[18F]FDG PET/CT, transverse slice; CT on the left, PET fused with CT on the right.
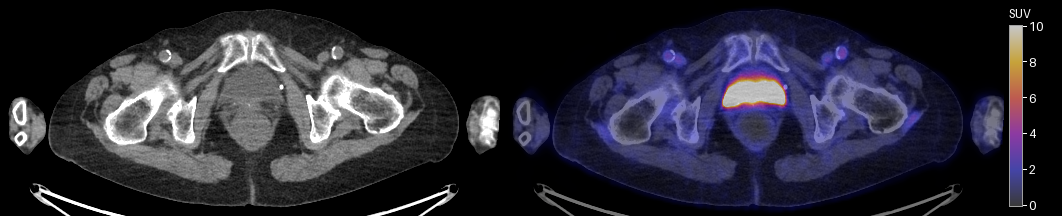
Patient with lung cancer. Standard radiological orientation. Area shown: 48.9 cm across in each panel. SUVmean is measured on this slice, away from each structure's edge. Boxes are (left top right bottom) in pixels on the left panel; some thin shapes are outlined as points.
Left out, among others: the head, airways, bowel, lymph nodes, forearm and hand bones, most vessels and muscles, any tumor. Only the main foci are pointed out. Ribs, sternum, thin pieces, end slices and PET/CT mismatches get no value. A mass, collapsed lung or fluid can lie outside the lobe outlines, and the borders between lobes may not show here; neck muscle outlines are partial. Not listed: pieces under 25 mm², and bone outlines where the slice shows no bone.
Pelvic level.
Anatomy and uptake:
Urinary bladder: (225 65 275 94); peak above SUV 10, the top of the scale
Left femoral artery: (331 46 342 58)
Right femoral artery: (159 51 170 62)
Left femoral vein: (317 51 329 61)
Right femoral vein: (171 54 180 64)
Left gluteus maximus: (273 137 383 181); SUVmean 0.8
Right gluteus maximus: (117 146 227 181); SUVmean 0.9
Left iliopsoas: (346 59 370 81); SUVmean 0.9
Right iliopsoas: (130 63 158 86); SUVmean 0.9
Left acetabulum and ischium: (306 95 340 142); SUVmean 1.1
Left pubic bone: (251 34 284 71); SUVmean 1.6
Right acetabulum and ischium: (167 98 195 143); SUVmean 1.3
Right pubic bone: (218 35 248 71); SUVmean 1.6
Left femur: (321 74 403 133); SUVmean 0.6
Right femur: (104 80 177 144); SUVmean 0.6
On PET there is increased uptake at (218 75 282 108), in or next to the urinary bladder (peak above SUV 10, the top of the scale).